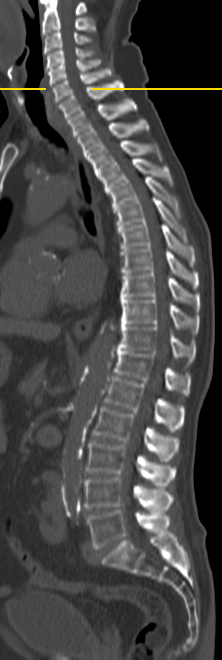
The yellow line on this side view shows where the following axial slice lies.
The slice is at C6.
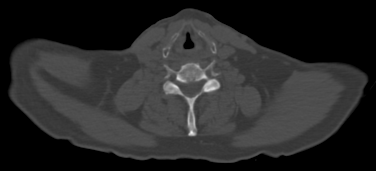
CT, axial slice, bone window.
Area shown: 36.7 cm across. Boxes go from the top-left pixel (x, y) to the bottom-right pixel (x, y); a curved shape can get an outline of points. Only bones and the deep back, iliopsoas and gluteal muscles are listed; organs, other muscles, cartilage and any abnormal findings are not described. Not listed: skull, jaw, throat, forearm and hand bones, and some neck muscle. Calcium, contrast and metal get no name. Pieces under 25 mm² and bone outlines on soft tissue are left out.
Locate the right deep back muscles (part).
At (149, 99) to (182, 128).
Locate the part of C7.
Outline (168, 80) (189, 99) (199, 94) (193, 103) (196, 126) (194, 135) (189, 135) (188, 102) (179, 93) (166, 92) (163, 85) and (203, 79) to (217, 88).
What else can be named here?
Left deep back muscles (part): (200, 96) to (230, 130)
C6 vertebra: (165, 60) to (217, 82) and (203, 83) to (219, 92)